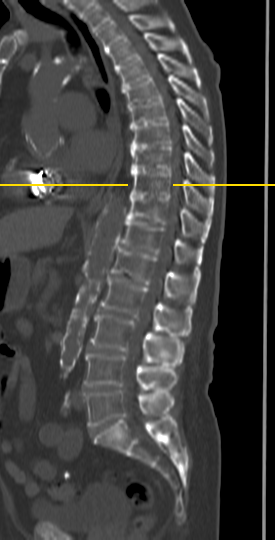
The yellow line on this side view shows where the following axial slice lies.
The slice is at T10.
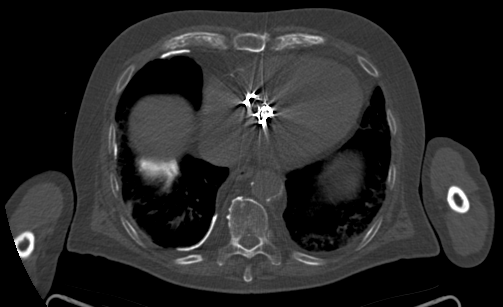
CT, axial slice, bone window.
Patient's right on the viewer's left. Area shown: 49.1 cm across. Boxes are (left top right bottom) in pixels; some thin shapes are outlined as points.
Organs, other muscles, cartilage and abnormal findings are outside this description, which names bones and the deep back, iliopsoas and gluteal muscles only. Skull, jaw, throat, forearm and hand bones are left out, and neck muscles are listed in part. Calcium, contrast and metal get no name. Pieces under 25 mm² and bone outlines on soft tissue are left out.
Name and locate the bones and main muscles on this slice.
Part of T9 at (243 264 251 280). The T10 vertebra is at (217 197 280 265). Left 5th rib at (315 38 323 43). The left 6th rib is at (358 57 377 76). The left 7th rib is at (388 111 396 134). The left 8th rib is at (388 166 394 190). Left 9th rib at (355 220 380 250). Left 10th rib at (291 251 322 263). Right 5th rib: (163 34 191 49). Right 6th rib at (117 66 133 93). Right 7th rib: (109 126 116 156). Right 8th rib at (111 175 117 197). The right 9th rib is at (121 217 143 247). The right 10th rib is at (175 255 203 263). Sternum: (235 33 266 51). Left humerus: (447 184 469 213). Right humerus: (14 229 34 259). The left deep back muscles are at (254 258 307 277). Right deep back muscles: (197 258 242 276).